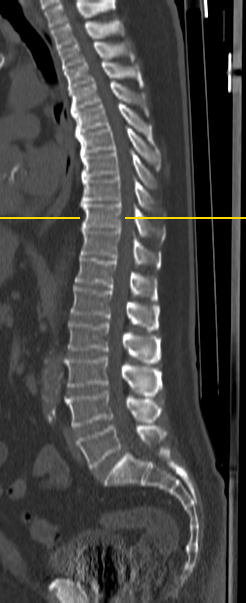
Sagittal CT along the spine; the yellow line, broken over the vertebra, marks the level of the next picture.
The slice is at T10.
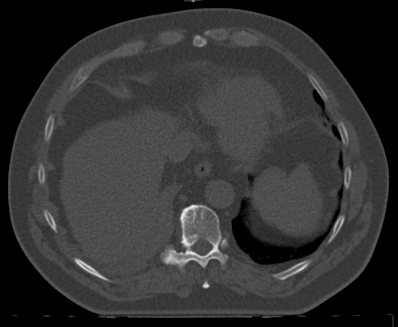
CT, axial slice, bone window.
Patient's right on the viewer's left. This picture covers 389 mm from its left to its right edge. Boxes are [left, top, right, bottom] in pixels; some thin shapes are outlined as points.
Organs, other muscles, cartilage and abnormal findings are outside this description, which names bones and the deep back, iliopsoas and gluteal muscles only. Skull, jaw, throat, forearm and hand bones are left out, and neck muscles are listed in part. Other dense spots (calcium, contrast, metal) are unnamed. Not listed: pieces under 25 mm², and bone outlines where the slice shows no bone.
[{"structure": "part of T9", "location": "[203, 282, 208, 287]"}, {"structure": "T10", "location": "[171, 205, 227, 270]"}, {"structure": "left rib 6", "location": "[308, 74, 325, 99]"}, {"structure": "left rib 7", "location": "[339, 122, 347, 142]"}, {"structure": "left rib 8", "location": "[345, 166, 350, 187]"}, {"structure": "left rib 9", "location": "[329, 215, 344, 241]"}, {"structure": "left rib 10", "location": "[274, 260, 310, 279] and [221, 239, 227, 248]"}, {"structure": "right rib 6", "location": "[71, 69, 87, 88]"}, {"structure": "right rib 7", "location": "[45, 115, 53, 139]"}, {"structure": "right rib 8", "location": "[38, 163, 44, 182]"}, {"structure": "right rib 9", "location": "[43, 209, 56, 231]"}, {"structure": "right rib 10", "location": "[74, 257, 107, 279]"}, {"structure": "left paraspinal muscles", "location": "[209, 263, 261, 288]"}, {"structure": "right paraspinal muscles", "location": "[145, 265, 199, 291]"}]